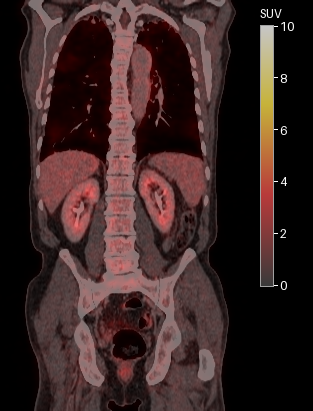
FDG PET/CT, coronal reformat; fused image.
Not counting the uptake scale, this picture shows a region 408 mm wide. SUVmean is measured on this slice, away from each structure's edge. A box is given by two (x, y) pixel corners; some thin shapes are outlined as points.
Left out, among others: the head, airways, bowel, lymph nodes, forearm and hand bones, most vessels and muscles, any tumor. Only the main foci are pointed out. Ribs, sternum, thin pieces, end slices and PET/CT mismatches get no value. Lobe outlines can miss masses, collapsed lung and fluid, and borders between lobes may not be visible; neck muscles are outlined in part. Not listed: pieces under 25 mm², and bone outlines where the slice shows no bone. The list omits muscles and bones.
The plane lies in the back part of the trunk.
The right adrenal gland is at (95, 169)-(99, 175). The left kidney is at (138, 169)-(173, 232), SUVmean about 2.3. The right kidney is at (61, 178)-(99, 241), SUVmean about 2.1. Liver (39, 150)-(98, 213): SUVmean about 1.7. The left lower lobe is at (138, 68)-(200, 157) and (181, 150)-(192, 153), SUVmean about 0.5. The right lower lobe is at (40, 60)-(109, 160), SUVmean about 0.8. The left upper lobe is at (140, 21)-(189, 70), SUVmean about 0.7. Right upper lobe, (54, 17)-(111, 76), SUVmean about 0.8. Spleen, (148, 152)-(203, 205), SUVmean about 1.6. Aorta, (131, 47)-(151, 121), SUVmean about 1.3.